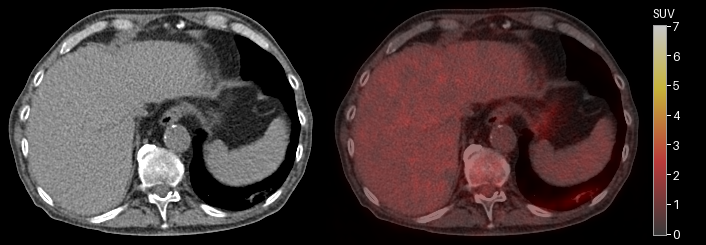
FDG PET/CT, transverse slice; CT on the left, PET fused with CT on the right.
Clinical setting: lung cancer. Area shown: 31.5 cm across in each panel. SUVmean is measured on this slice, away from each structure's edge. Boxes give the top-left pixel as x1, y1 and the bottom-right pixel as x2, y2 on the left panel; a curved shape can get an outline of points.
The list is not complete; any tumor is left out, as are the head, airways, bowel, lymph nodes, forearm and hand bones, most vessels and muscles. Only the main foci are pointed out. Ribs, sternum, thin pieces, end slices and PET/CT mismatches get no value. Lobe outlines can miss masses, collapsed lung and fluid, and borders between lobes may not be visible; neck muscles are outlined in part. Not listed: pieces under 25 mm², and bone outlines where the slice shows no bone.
Lower chest and upper abdomen.
Liver x1=28 y1=39 x2=213 y2=214: SUVmean about 1.1. Left lower lobe, outline 260,79 287,81 292,89 299,121 295,157 279,185 275,182 259,190 250,190 242,198 244,207 236,207 238,204 234,198 230,201 234,207 227,200 219,208 205,202 191,182 189,166 194,157 193,141 200,133 202,168 209,178 226,189 247,190 264,182 279,171 288,157 293,140 293,115 282,96 266,92, SUVmean about 0.3, well below the liver. Left upper lobe, x1=237 y1=36 x2=285 y2=80, SUVmean about 0.2, well below the liver. Spleen x1=206 y1=116 x2=287 y2=186: SUVmean about 1.0, similar to the liver. Stomach: x1=206 y1=112 x2=221 y2=123. Aorta, x1=163 y1=124 x2=190 y2=151, SUVmean about 0.8, below the liver. Inferior vena cava at x1=134 y1=104 x2=147 y2=115. Left deep back muscles x1=169 y1=204 x2=210 y2=225: SUVmean about 0.6. The right deep back muscles are at x1=117 y1=206 x2=158 y2=225, SUVmean about 0.6. Vertebra: x1=137 y1=146 x2=182 y2=186 and outline 169,192 178,193 179,199 168,201 165,206 165,223 167,225 162,226 165,221 160,214 159,207 155,203 149,202 148,196 156,195 159,198 165,198. The right ribs are at x1=34 y1=70 x2=42 y2=85 and x1=22 y1=106 x2=28 y2=118 and x1=22 y1=138 x2=27 y2=155 and x1=37 y1=187 x2=51 y2=205 and x1=89 y1=209 x2=121 y2=222. Left ribs: x1=288 y1=75 x2=298 y2=88 and x1=297 y1=110 x2=304 y2=123 and x1=296 y1=144 x2=302 y2=160 and x1=265 y1=190 x2=281 y2=205 and x1=202 y1=206 x2=225 y2=215.